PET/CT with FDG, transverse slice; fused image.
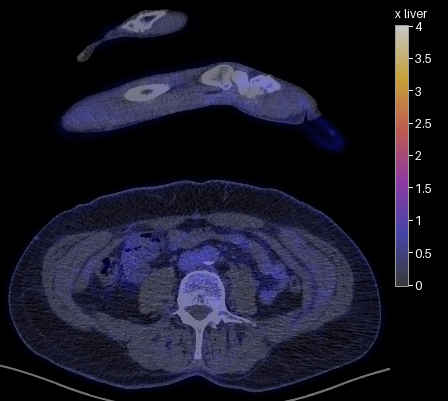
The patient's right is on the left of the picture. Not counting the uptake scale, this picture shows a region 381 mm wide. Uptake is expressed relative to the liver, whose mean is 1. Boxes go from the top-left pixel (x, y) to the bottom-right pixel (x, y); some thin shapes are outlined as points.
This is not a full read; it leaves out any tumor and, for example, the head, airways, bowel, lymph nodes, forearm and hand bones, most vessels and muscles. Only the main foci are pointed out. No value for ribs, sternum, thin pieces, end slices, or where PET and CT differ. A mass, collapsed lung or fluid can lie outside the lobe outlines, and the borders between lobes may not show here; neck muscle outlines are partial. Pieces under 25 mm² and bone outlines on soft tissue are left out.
Abdomen.
Structures:
- Right kidney: (123, 294) to (130, 303)
- Aorta: (200, 245) to (219, 263); about 0.7 x liver
- IVC: (179, 251) to (198, 269); about 0.7 x liver
- Left paraspinal muscles: (205, 326) to (264, 371); about 0.2 x liver
- Right paraspinal muscles: (130, 325) to (192, 370); about 0.2 x liver
- Left psoas muscle: (228, 268) to (255, 313); about 0.2 x liver
- Right psoas muscle: (138, 268) to (175, 311); about 0.2 x liver
- Vertebra: outline (195, 271) (214, 272) (223, 286) (226, 310) (249, 320) (219, 319) (215, 322) (210, 319) (201, 332) (200, 358) (195, 358) (195, 328) (185, 324) (176, 313) (181, 308) (179, 285) (185, 275); about 0.6 x liver